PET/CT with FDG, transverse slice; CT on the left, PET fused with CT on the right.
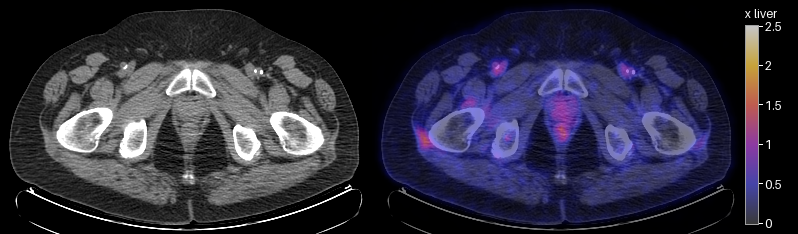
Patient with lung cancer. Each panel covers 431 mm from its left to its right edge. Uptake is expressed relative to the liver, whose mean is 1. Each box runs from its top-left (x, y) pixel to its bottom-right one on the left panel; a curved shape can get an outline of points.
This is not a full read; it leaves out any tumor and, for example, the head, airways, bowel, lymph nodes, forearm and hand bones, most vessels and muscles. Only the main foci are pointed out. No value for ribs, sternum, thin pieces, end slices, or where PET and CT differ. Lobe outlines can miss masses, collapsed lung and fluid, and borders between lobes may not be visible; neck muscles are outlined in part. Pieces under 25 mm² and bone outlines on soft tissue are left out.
Pelvic level.
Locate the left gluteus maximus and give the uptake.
At (209, 159) to (320, 204); about 0.3 x liver.
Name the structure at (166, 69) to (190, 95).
Right pubis, about 0.4 x liver.
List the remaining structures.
Left pubis: (192, 69) to (215, 97); about 0.4 x liver
Left ischium: (233, 125) to (259, 160); about 0.4 x liver
Coccyx or lowest sacrum: (184, 174) to (192, 181)
Right gluteus maximus: (57, 153) to (172, 203); about 0.3 x liver
Right ischium: (120, 120) to (145, 157); about 0.5 x liver
Right femur: (57, 107) to (112, 152); about 0.3 x liver
Right iliopsoas muscle: (91, 78) to (112, 101); about 0.4 x liver
Left femur: (270, 111) to (323, 154); about 0.2 x liver
Left iliopsoas muscle: (271, 84) to (289, 107); about 0.3 x liver